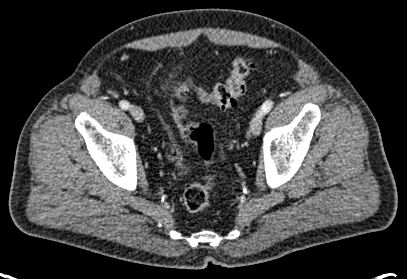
Axial CT, soft-tissue window.
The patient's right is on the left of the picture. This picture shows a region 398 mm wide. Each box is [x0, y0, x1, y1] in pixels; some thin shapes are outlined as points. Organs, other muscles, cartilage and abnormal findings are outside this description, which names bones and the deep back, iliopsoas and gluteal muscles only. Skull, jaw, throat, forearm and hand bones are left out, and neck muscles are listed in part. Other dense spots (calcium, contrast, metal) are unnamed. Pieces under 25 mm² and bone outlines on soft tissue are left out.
The slice passes through the pelvis.
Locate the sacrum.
At [169, 231, 222, 246] and [224, 230, 239, 238].
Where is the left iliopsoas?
At [268, 85, 325, 125].
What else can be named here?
Left ilium: [263, 103, 319, 187]
Right gluteus minimus: outline 58,119 71,123 82,149 106,181 89,175 67,153 55,127
Left gluteus minimus: outline 331,111 342,114 342,118 334,128 330,144 310,172 298,178 317,139 321,122
Right gluteus medius: [31, 130, 85, 192]
Right gluteus maximus: [31, 188, 176, 253]
Right ilium: [75, 113, 136, 190]
Left gluteus medius: [292, 114, 367, 196]
Left gluteus maximus: outline 368,180 376,191 376,204 365,215 298,230 273,246 254,252 229,249 232,243 253,233 269,217 294,203 307,202
Right iliopsoas: [71, 97, 131, 135]